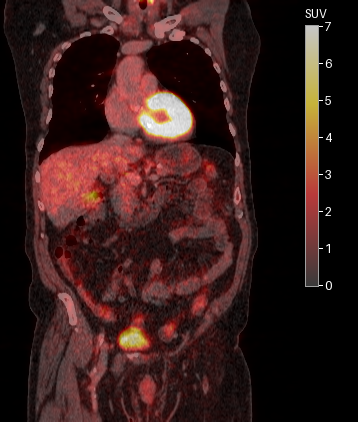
18F-FDG PET/CT, coronal reformat; fused image.
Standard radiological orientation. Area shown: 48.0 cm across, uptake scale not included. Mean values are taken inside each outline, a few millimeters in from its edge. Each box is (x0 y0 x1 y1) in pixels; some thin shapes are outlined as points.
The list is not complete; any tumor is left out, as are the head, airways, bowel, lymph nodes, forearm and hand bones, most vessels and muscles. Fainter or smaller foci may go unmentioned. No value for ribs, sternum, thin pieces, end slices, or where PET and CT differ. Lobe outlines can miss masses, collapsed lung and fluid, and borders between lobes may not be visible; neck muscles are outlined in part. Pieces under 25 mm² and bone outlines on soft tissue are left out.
The plane lies in the middle of the trunk.
The urinary bladder is at (120 334 147 348), peak SUV 6.6 in this picture. The liver is at (40 139 144 228), SUVmean 2.1. The left lower lobe is at (188 137 234 155). Right lower lobe, outline 88,129 94,129 95,131 101,131 102,129 105,134 98,142 77,142 60,147 39,162 44,143 51,143 71,133 87,131, SUVmean 0.4. Right middle lobe (45 83 108 142): SUVmean 0.3. The left upper lobe is at (149 41 231 138), SUVmean 0.3. The right upper lobe is at (53 34 117 85), SUVmean 0.3. Pancreas, (110 178 135 217) and (155 167 166 177), SUVmean 1.6. The spleen is at (228 208 231 211). The stomach is at (155 144 201 175), SUVmean 1.2. Left thyroid lobe: (148 9 149 14). The right thyroid lobe is at (137 11 142 22) and (128 2 130 10). Myocardium outline 157,94 175,96 189,107 194,120 194,130 187,140 175,143 159,143 152,142 143,136 140,116 144,118 150,132 157,137 179,137 188,128 187,116 175,102 170,100 165,100 158,104 151,102 152,96: SUVmean 6.5. The right atrium is at (103 88 139 134), SUVmean 1.5. The left ventricle is at (140 101 187 136), above SUV 7, the top of the scale. Aorta (116 56 145 110): SUVmean 1.6. Right external iliac or femoral artery at (98 332 103 344). Right femoral artery at (92 369 94 372). Right external iliac or femoral vein, (98 341 107 370), SUVmean 0.9. The inferior vena cava is at (112 133 129 143), SUVmean 1.0. Portal and splenic vein, (124 173 140 185) and (102 161 111 168) and (149 174 158 181), SUVmean 2.1. Pulmonary artery (141 73 156 93): SUVmean 1.6. The right gluteus minimus is at (60 308 67 331). Right iliopsoas (72 309 94 367): SUVmean 0.9. The right ilium is at outline 59,293 69,294 76,317 76,331 74,329 75,326 70,323 68,309 65,307 63,300 57,295, SUVmean 1.5. Right pubic bone near the pubic tubercle: (127 353 138 359). Left clavicle, (155 15 179 37), SUVmean 1.1. Right clavicle (103 6 120 22): SUVmean 0.8. The right ribs are at (100 26 111 33) and (80 32 89 37) and (62 41 69 48) and (53 54 60 61) and (49 69 53 76) and (49 84 52 97) and (46 109 50 123) and (37 139 43 151) and (35 173 38 181) and (37 201 42 209). Left ribs at (170 30 184 40) and (190 38 198 42) and (204 49 210 55) and (213 64 219 72) and (220 81 225 91) and (224 98 228 110) and (229 124 234 136) and (235 154 238 164) and (235 188 239 202).
There is a focus of increased uptake in the lower neck, near the midline (peak SUV 5.2 in this picture), at (147 0 152 3).
There is also increased uptake at (88 191 95 198) (peak SUV 5.0 in this picture).